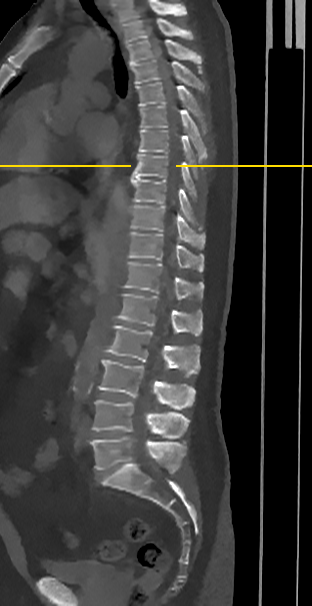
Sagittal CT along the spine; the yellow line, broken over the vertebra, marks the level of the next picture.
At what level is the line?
The line runs through the body of T8.
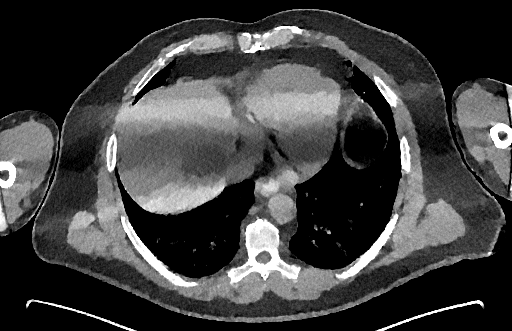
Axial CT, soft-tissue window.
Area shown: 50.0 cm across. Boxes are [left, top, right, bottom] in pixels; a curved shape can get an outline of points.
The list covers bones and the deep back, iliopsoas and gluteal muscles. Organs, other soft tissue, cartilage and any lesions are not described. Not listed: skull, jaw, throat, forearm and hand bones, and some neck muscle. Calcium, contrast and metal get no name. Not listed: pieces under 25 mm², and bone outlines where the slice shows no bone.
The part of T7 is at [262, 273, 268, 279]. T8 vertebra at [232, 219, 297, 281]. Left 6th rib at [375, 77, 396, 105]. Left 7th rib at [400, 137, 410, 171]. Left 8th rib at outline 395,214 397,216 393,228 373,258 356,273 338,278 336,275 349,269 374,245. Right 6th rib: [134, 58, 163, 94]. The right 7th rib is at [107, 135, 116, 171]. Right 8th rib: outline 121,217 130,223 140,242 167,271 199,284 175,284 161,274 135,247 124,230. Sternum at [242, 34, 266, 51]. Left humerus: [491, 122, 511, 147]. Right humerus: [0, 162, 16, 187]. Left deep back muscles: [269, 272, 317, 294]. The right deep back muscles are at [215, 274, 260, 299].